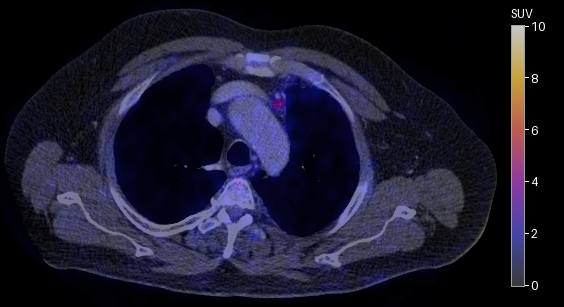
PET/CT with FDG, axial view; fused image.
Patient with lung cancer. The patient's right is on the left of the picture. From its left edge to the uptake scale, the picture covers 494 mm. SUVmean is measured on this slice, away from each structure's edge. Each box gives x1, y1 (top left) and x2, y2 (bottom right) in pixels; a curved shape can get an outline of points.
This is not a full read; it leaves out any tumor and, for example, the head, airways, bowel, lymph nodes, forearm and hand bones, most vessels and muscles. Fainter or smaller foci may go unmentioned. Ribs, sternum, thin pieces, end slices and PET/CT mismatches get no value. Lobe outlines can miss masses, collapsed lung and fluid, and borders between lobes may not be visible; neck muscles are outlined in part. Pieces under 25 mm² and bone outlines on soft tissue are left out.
Thoracic level.
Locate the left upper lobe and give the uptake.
At x1=252 y1=88 x2=357 y2=233; SUVmean about 0.5.
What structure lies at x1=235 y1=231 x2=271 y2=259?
Left deep back muscles, SUVmean about 0.8.
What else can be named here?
Right ribs: outline 151,79 136,101 125,112 118,113 123,100 141,83 and outline 112,191 134,213 157,225 171,225 206,211 214,199 219,204 214,212 190,229 154,235 129,219 118,206
Aorta: x1=231 y1=97 x2=288 y2=172; SUVmean about 1.6
Vertebrae (parts of two levels): x1=218 y1=179 x2=253 y2=207 and x1=198 y1=210 x2=228 y2=232 and x1=241 y1=214 x2=250 y2=219 and outline 246,219 251,219 251,222 237,231 231,245 231,253 226,258 223,254 228,246 228,225 and x1=255 y1=230 x2=263 y2=235; SUVmean about 1.8
Right deep back muscles: x1=188 y1=228 x2=225 y2=255; SUVmean about 0.9
Right upper lobe: x1=115 y1=66 x2=219 y2=222; SUVmean about 0.3
Right scapula: outline 66,192 78,195 84,209 97,224 125,235 151,252 136,255 135,246 129,239 93,224 77,203 60,202 57,197
Left ribs: outline 321,76 322,76 326,80 327,80 328,83 334,88 334,90 336,91 336,92 338,94 339,94 339,95 341,97 342,97 342,99 344,100 345,102 345,104 347,105 349,108 350,108 350,110 351,111 351,115 353,116 352,116 351,118 353,119 352,119 351,117 349,116 349,114 347,112 346,112 346,110 345,108 343,107 342,105 341,105 341,103 339,101 338,101 338,100 336,98 335,98 335,97 333,95 332,95 332,94 330,92 328,92 327,90 325,89 323,89 316,84 314,84 315,82 317,82 318,81 318,80 321,77 and outline 361,186 365,186 364,195 356,209 336,230 329,232 337,226 341,214 345,212 355,191
Left scapula: outline 399,206 415,212 410,218 392,219 391,224 377,237 344,249 338,256 338,265 316,260 319,255 334,253 350,243 376,235; SUVmean about 0.9
Sternum: x1=242 y1=54 x2=272 y2=75